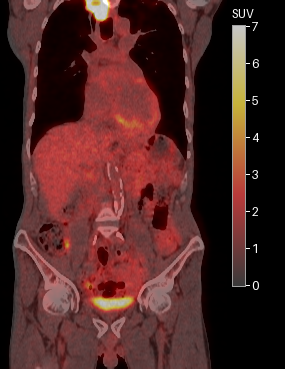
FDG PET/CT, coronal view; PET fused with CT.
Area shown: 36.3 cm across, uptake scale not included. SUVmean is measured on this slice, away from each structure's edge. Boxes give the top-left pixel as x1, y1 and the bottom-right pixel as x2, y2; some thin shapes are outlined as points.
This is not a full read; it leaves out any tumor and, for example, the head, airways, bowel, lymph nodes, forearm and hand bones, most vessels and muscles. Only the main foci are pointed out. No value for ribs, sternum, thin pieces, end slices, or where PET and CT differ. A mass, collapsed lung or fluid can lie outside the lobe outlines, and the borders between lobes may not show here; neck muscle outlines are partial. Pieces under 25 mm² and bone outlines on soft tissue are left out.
The plane lies in the middle of the trunk.
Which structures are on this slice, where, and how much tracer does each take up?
Urinary bladder, x1=87 y1=298 x2=131 y2=312, peak above SUV 7, the top of the scale. Liver x1=33 y1=124 x2=137 y2=216: SUVmean 2.1. Left lower lobe, x1=156 y1=71 x2=186 y2=156, SUVmean 0.3, well below the liver. Right lower lobe x1=31 y1=90 x2=83 y2=149: SUVmean 0.3, well below the liver. The right middle lobe is at x1=37 y1=49 x2=85 y2=95, SUVmean 0.4, well below the liver. The left upper lobe is at x1=123 y1=0 x2=183 y2=96, SUVmean 0.4, well below the liver. Right upper lobe x1=40 y1=0 x2=93 y2=53: SUVmean 0.4, well below the liver. Pancreas, x1=127 y1=154 x2=145 y2=164, SUVmean 2.3, similar to the liver. Stomach, x1=124 y1=133 x2=178 y2=168, SUVmean 1.5, below the liver. Myocardium outline 137,81 145,82 158,99 159,121 153,128 148,128 148,125 154,119 153,101 145,89 134,85 134,82 and x1=113 y1=105 x2=127 y2=123: SUVmean 2.6, above the liver. Left atrium at x1=95 y1=69 x2=105 y2=91 and outline 126,82 129,84 129,87 117,102 115,100 115,96. The right atrium is at x1=84 y1=81 x2=110 y2=117, SUVmean 1.6, below the liver. Left ventricle x1=117 y1=86 x2=153 y2=124: SUVmean 1.6, below the liver. Aorta x1=106 y1=154 x2=121 y2=207 and x1=115 y1=19 x2=129 y2=33: SUVmean 1.6, below the liver. Left iliac artery at x1=115 y1=232 x2=122 y2=241 and x1=140 y1=268 x2=143 y2=272. Right iliac artery at x1=88 y1=234 x2=95 y2=244 and x1=77 y1=268 x2=80 y2=271. Left iliac vein at x1=110 y1=234 x2=119 y2=244 and x1=140 y1=273 x2=144 y2=280. Right iliac vein: x1=75 y1=272 x2=80 y2=282 and x1=91 y1=230 x2=94 y2=235. Inferior vena cava x1=92 y1=155 x2=103 y2=190 and x1=83 y1=111 x2=103 y2=130: SUVmean 1.6, below the liver. Pulmonary artery, x1=96 y1=36 x2=131 y2=59, SUVmean 1.5, below the liver. Left gluteus medius at x1=189 y1=266 x2=195 y2=284. Right gluteus medius x1=15 y1=260 x2=25 y2=295: SUVmean 0.7. Left gluteus minimus, x1=179 y1=257 x2=192 y2=291, SUVmean 0.7. Right gluteus minimus, x1=24 y1=253 x2=37 y2=293, SUVmean 0.8. Left iliopsoas outline 134,219 137,219 147,232 149,244 155,257 166,258 178,253 164,269 151,278 146,278 135,254 134,242 132,241 132,223 and x1=165 y1=307 x2=177 y2=327: SUVmean 1.1. The right iliopsoas is at outline 81,204 86,206 86,244 84,245 83,256 80,258 72,276 66,278 41,256 36,247 54,257 62,257 65,254 65,249 67,251 70,246 70,242 66,237 69,223 77,206 and x1=42 y1=318 x2=56 y2=336, SUVmean 1.0. The left ilium and acetabulum are at outline 193,236 199,236 202,248 193,250 183,260 180,269 173,277 170,289 158,291 151,298 149,304 140,310 136,302 143,285 146,281 163,272 181,254, SUVmean 1.1. Left pubic bone, x1=111 y1=317 x2=124 y2=336, SUVmean 1.0. Right ilium and acetabulum outline 20,229 25,230 29,243 40,256 72,283 79,300 76,312 71,310 69,297 65,297 58,291 48,291 44,287 44,279 35,260 25,250 15,246 13,243 14,238: SUVmean 1.1. The right pubic bone is at x1=93 y1=318 x2=106 y2=338, SUVmean 0.9. Left femur, x1=149 y1=292 x2=170 y2=314, SUVmean 0.7. Right femur x1=43 y1=288 x2=69 y2=314 and x1=35 y1=367 x2=40 y2=368: SUVmean 0.8. Left humerus, x1=186 y1=0 x2=208 y2=5, SUVmean 0.4. The left scapula is at x1=186 y1=2 x2=194 y2=8. Right scapula x1=24 y1=0 x2=40 y2=8: SUVmean 1.0. The vertebrae (parts of four levels) are at x1=115 y1=0 x2=119 y2=1 and x1=106 y1=2 x2=117 y2=6 and x1=96 y1=208 x2=116 y2=220 and x1=98 y1=227 x2=117 y2=237. The right ribs are at x1=54 y1=0 x2=62 y2=8 and x1=41 y1=19 x2=47 y2=27 and x1=36 y1=41 x2=39 y2=51 and x1=34 y1=67 x2=37 y2=76 and x1=32 y1=88 x2=36 y2=100 and x1=29 y1=114 x2=33 y2=124 and x1=26 y1=139 x2=29 y2=156 and x1=30 y1=172 x2=34 y2=183. Left ribs: x1=167 y1=4 x2=175 y2=14 and x1=178 y1=24 x2=182 y2=33 and x1=182 y1=51 x2=186 y2=61 and x1=185 y1=77 x2=188 y2=87 and x1=183 y1=101 x2=187 y2=117 and x1=185 y1=129 x2=190 y2=141 and x1=182 y1=172 x2=186 y2=183.
Focal uptake in the chest, right of the midline, next to the right upper lobe, at x1=84 y1=0 x2=109 y2=20: peak above SUV 7, the top of the scale.